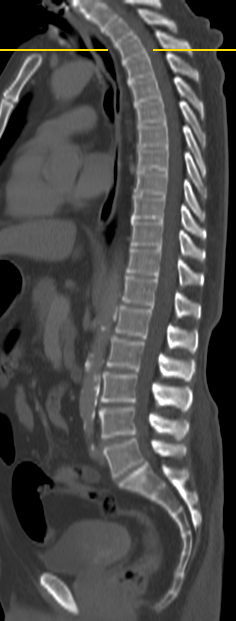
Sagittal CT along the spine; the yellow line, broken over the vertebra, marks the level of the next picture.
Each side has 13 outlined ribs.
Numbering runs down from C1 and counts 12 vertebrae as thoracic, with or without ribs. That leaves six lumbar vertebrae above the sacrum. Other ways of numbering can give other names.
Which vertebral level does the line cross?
The slice is at T3.
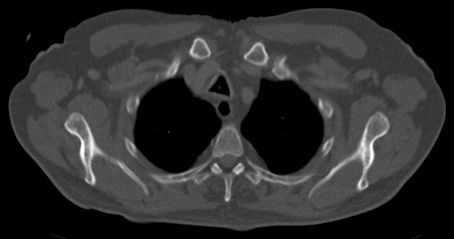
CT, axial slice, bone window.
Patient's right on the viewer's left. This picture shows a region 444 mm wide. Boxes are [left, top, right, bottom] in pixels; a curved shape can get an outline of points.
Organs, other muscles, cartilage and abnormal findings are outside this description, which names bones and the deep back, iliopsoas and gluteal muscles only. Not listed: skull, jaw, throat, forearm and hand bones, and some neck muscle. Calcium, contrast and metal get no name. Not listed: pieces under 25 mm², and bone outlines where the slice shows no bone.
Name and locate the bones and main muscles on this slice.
| Structure | Location |
|---|---|
| T3 vertebra | [213, 127, 243, 157] and [224, 174, 234, 201] |
| part of T4 | [245, 173, 260, 183] and [195, 173, 209, 183] and [233, 164, 243, 173] and [210, 164, 220, 173] |
| left 1st rib | [272, 57, 299, 82] |
| left 2nd rib | [318, 100, 331, 118] |
| left 3rd rib | [321, 137, 333, 156] |
| left 4th rib | outline 248,161 277,176 308,176 309,174 310,176 296,184 269,181 262,178 |
| right 1st rib | [154, 52, 180, 80] |
| right 2nd rib | [127, 97, 139, 113] |
| right 3rd rib | [124, 139, 136, 158] |
| right 4th rib | outline 211,158 210,162 198,173 185,181 166,183 158,181 152,176 152,174 168,176 184,173 204,164 |
| left clavicle | [244, 42, 269, 65] |
| right clavicle | [188, 37, 210, 58] |
| left scapula | outline 375,112 386,117 389,128 373,144 374,160 367,172 366,187 356,189 361,174 357,162 345,165 321,183 354,149 367,120 |
| right scapula | outline 73,112 84,117 97,144 109,156 121,159 145,184 143,187 119,166 101,156 92,162 95,184 85,180 79,157 80,142 64,127 |
| left deep back muscles | [234, 177, 263, 199] |
| right deep back muscles | [191, 176, 223, 199] |